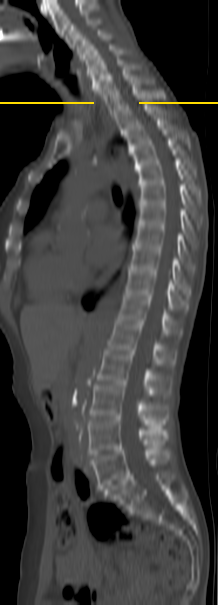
The yellow line on this side view shows where the following axial slice lies.
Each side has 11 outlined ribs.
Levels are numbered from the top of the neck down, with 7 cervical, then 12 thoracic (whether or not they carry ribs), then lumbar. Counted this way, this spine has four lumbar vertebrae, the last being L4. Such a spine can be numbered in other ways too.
Level: T1.
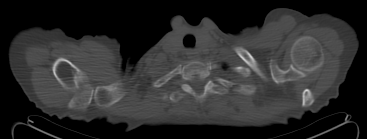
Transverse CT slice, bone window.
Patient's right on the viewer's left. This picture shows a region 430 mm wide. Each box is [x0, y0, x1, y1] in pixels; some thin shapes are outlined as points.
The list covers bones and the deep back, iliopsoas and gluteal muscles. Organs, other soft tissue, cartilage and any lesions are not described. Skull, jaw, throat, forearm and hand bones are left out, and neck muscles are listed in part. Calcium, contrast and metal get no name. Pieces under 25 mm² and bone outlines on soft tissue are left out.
Labeled structures:
- T1 vertebra: [182, 62, 209, 79] and [185, 90, 207, 101]
- Part of T2: [205, 81, 226, 94] and [170, 91, 183, 101] and [182, 84, 191, 89]
- Left 1st rib: [233, 67, 249, 75]
- Left 2nd rib: outline 214,73 231,83 252,86 254,90 246,94 238,92 231,86 227,88 213,77
- Right 1st rib: [153, 67, 180, 87]
- Left clavicle: outline 237,47 249,53 266,79 260,77 244,61 236,51
- Right clavicle: [94, 85, 121, 104]
- Left humerus: [290, 36, 324, 75]
- Right humerus: [52, 57, 86, 92]
- Left scapula: [271, 64, 306, 83] and [302, 89, 314, 105]
- Right scapula: [70, 83, 93, 106]
- Left deep back muscles: [205, 95, 228, 114]
- Right deep back muscles: [174, 96, 194, 113]